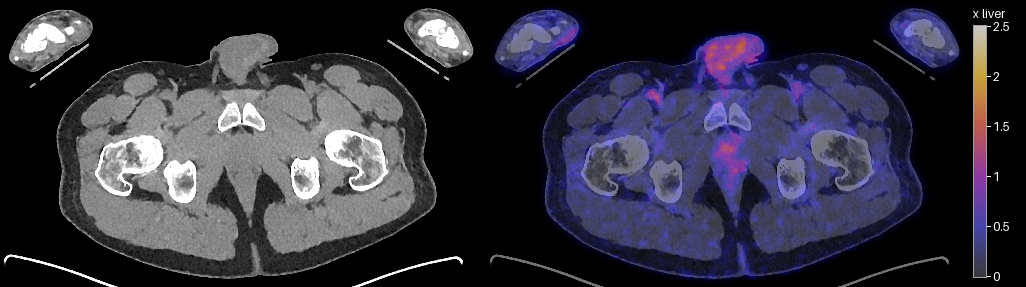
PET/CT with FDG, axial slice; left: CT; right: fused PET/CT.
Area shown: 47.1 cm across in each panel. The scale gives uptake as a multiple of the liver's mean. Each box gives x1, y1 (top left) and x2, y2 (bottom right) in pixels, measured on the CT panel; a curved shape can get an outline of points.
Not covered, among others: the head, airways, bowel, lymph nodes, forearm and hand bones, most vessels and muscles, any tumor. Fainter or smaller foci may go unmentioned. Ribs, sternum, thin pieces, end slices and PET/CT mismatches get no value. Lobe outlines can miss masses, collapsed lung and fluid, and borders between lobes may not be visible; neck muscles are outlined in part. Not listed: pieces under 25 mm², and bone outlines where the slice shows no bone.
Pelvic level.
[{"structure": "right femoral artery", "location": "x1=163 y1=91 x2=169 y2=96"}, {"structure": "left gluteus maximus", "location": "x1=268 y1=180 x2=409 y2=252", "uptake": "mean uptake 0.2 times the liver's"}, {"structure": "right gluteus maximus", "location": "x1=88 y1=193 x2=235 y2=256", "uptake": "mean uptake 0.2 times the liver's"}, {"structure": "left iliopsoas", "location": "x1=317 y1=90 x2=359 y2=124", "uptake": "mean uptake 0.2 times the liver's"}, {"structure": "right iliopsoas", "location": "x1=131 y1=96 x2=166 y2=127", "uptake": "mean uptake 0.2 times the liver's"}, {"structure": "left ischium", "location": "x1=291 y1=158 x2=319 y2=200", "uptake": "mean uptake 0.2 times the liver's"}, {"structure": "left pubic body", "location": "x1=243 y1=101 x2=265 y2=132", "uptake": "mean uptake 0.3 times the liver's"}, {"structure": "right ischium", "location": "x1=165 y1=161 x2=196 y2=203", "uptake": "mean uptake 0.1 times the liver's"}, {"structure": "right pubic body", "location": "x1=217 y1=101 x2=240 y2=132", "uptake": "mean uptake 0.5 times the liver's"}, {"structure": "left femur", "location": "x1=324 y1=129 x2=388 y2=189", "uptake": "mean uptake 0.1 times the liver's"}, {"structure": "right femur", "location": "x1=94 y1=135 x2=161 y2=195", "uptake": "mean uptake 0.1 times the liver's"}]